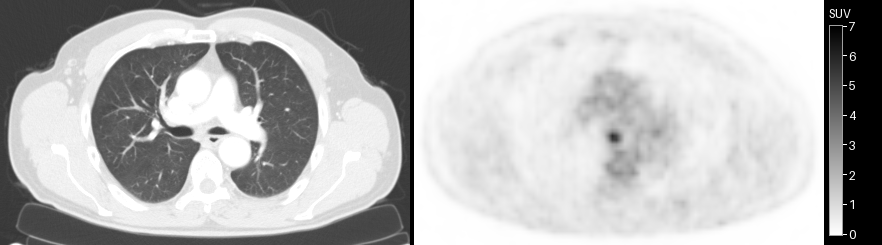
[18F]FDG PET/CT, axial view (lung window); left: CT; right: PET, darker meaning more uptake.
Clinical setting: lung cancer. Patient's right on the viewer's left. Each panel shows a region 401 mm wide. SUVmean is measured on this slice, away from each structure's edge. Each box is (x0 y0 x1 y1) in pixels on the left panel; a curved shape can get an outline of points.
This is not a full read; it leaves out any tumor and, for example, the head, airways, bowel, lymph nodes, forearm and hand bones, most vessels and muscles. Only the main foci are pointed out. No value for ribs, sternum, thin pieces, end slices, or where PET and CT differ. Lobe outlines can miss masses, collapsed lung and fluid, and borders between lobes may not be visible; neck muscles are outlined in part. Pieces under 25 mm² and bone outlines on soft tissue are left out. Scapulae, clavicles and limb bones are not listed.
Chest.
Outlined structures:
- Left lower lobe: (231 140 312 198); SUVmean about 0.7
- Right lower lobe: (119 139 197 203); SUVmean about 0.6
- Left upper lobe: (216 42 318 150); SUVmean about 0.5
- Right upper lobe: (91 44 209 179); SUVmean about 0.5
- Aorta: (177 70 210 103) and (219 136 249 166); SUVmean about 1.8
- Pulmonary artery: outline 222,76 232,80 233,109 253,120 261,135 248,138 225,126 216,116 199,123 179,121 180,117 187,116 207,101 216,80; SUVmean about 1.8
- Left deep back muscles: (213 202 242 220); SUVmean about 0.7
- Right deep back muscles: (176 202 202 220); SUVmean about 0.9
- Sternum: (187 30 215 41)
- Vertebrae (parts of two levels): (176 151 229 209) and (205 205 209 212); SUVmean about 2.4
- Right ribs: (105 37 148 69) and (82 106 89 136) and (88 148 98 170) and (110 185 146 209)
- Left ribs: (253 32 301 64) and (319 99 327 132) and (311 147 321 168) and (282 180 306 204)
Focal uptake in the chest, near the midline, at (195 132 205 142): peak SUV 5.8 in this picture.